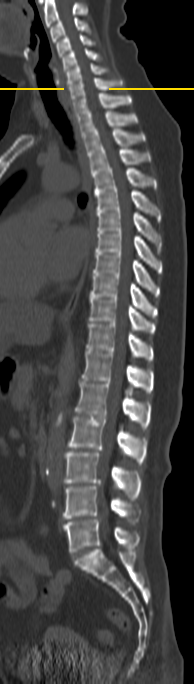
The yellow line on this side view shows where the following axial slice lies.
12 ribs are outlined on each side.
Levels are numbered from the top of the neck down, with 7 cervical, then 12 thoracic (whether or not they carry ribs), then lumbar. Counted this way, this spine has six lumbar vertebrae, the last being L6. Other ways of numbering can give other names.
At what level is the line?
The line runs through the body of C7.
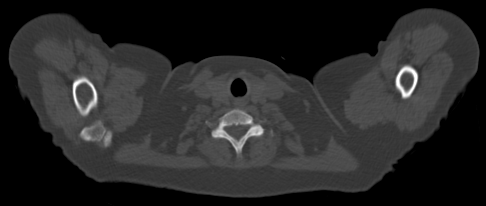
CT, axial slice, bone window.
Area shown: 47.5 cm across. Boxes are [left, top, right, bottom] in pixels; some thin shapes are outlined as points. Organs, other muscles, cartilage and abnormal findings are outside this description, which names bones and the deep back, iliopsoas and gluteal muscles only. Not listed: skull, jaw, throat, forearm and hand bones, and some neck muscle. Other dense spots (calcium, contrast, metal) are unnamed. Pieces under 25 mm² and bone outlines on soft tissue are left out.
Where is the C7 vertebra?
Outline 233,109 249,114 253,124 263,128 259,135 247,137 239,155 229,139 211,135 213,129 205,122 218,126 220,117.
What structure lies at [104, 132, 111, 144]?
Right clavicle.
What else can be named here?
Right humerus: [72, 75, 97, 115]
Right scapula: [81, 120, 105, 140]
Left deep back muscles (part): [247, 139, 273, 164]
Right deep back muscles (part): [200, 139, 229, 161]
Left humerus: [396, 64, 417, 98]